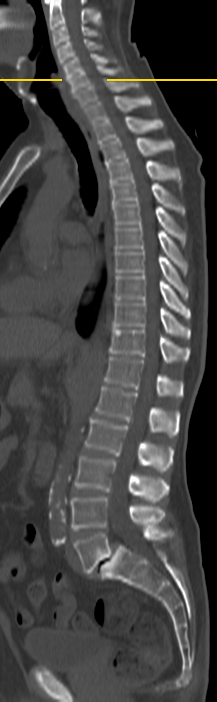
The yellow line on this side view shows where the following axial slice lies.
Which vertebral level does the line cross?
The line runs through the body of C6.
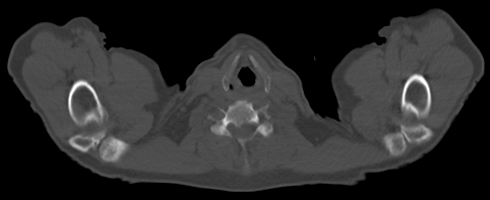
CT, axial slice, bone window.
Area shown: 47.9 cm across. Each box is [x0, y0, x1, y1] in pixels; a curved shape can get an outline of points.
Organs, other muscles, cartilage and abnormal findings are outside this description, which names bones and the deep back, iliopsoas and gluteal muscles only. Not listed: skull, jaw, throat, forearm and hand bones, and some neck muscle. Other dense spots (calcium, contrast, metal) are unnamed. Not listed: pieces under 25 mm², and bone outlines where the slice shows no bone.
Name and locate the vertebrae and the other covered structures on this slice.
[{"structure": "C6 vertebra", "location": "[209, 101, 269, 135]"}, {"structure": "part of C7", "location": "[256, 122, 272, 135] and [239, 139, 246, 144]"}, {"structure": "left clavicle", "location": "[381, 133, 405, 155]"}, {"structure": "right clavicle", "location": "[100, 137, 130, 161]"}, {"structure": "left humerus", "location": "[399, 73, 431, 126]"}, {"structure": "right humerus", "location": "[68, 79, 106, 130]"}, {"structure": "left scapula", "location": "[400, 122, 432, 143]"}, {"structure": "right scapula", "location": "[68, 127, 105, 151]"}, {"structure": "left deep back muscles (part)", "location": "[252, 139, 281, 166]"}, {"structure": "right deep back muscles (part)", "location": "[204, 139, 235, 164]"}]